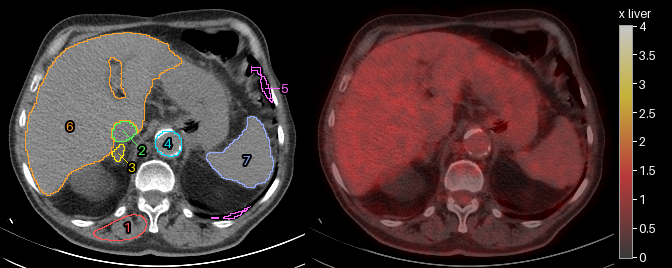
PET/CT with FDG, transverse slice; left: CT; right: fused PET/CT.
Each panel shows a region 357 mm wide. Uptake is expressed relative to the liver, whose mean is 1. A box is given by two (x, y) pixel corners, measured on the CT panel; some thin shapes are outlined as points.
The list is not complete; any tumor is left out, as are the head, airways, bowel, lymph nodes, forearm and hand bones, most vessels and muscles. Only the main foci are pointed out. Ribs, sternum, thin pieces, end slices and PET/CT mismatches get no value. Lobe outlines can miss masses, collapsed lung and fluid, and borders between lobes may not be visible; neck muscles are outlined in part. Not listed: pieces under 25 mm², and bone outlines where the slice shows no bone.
Lower chest and upper abdomen.
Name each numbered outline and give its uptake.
1: right deep back muscles, mean uptake 0.4 times the liver's
2: inferior vena cava, mean uptake 0.7 times the liver's
3: right adrenal gland
4: aorta, mean uptake 0.8 times the liver's
5: left lower lobe
6: liver, here 1.0 times the whole liver's mean
7: spleen, mean uptake 0.7 times the liver's
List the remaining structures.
Left upper lobe: (250, 57)-(259, 66)
Stomach: (160, 61)-(228, 148); mean uptake 0.9 times the liver's
Portal and splenic vein: (111, 66)-(120, 90)
Left deep back muscles: (159, 213)-(217, 244); mean uptake 0.4 times the liver's
Vertebrae (parts of two levels): (136, 161)-(173, 191) and (138, 197)-(144, 207) and (163, 199)-(169, 209) and (140, 204)-(165, 232); mean uptake 0.8 times the liver's
Right ribs: (31, 75)-(39, 91) and (19, 110)-(24, 126) and (23, 163)-(37, 190) and (115, 207)-(124, 215) and (72, 220)-(91, 225)
Left ribs: (271, 88)-(277, 104) and (278, 126)-(283, 143) and (263, 179)-(278, 201) and (183, 209)-(192, 216) and (214, 221)-(232, 227)